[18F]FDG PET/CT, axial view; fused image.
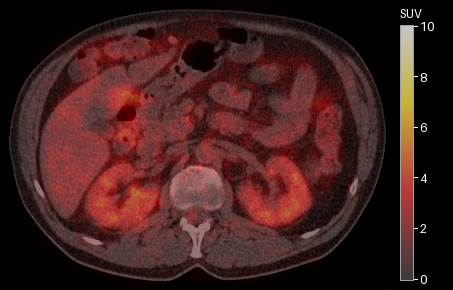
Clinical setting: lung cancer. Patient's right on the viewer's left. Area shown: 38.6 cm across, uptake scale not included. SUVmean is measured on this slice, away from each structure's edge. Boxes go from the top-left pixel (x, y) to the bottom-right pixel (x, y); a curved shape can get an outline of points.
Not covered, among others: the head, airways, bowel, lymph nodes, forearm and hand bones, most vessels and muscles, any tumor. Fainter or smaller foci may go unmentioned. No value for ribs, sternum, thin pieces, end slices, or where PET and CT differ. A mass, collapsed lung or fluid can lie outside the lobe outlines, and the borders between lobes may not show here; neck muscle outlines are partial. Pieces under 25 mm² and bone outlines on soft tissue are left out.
Abdominal level.
Gallbladder (91, 119) to (113, 138): mean SUV 1.4. Left kidney (237, 156) to (310, 224): mean SUV 3.6. Right kidney, (85, 163) to (158, 225), mean SUV 3.7. The liver is at outline (168, 52) (172, 52) (169, 61) (147, 81) (133, 86) (128, 82) (109, 89) (108, 104) (118, 110) (110, 118) (96, 119) (90, 125) (90, 130) (109, 146) (109, 155) (82, 192) (72, 215) (63, 218) (48, 198) (40, 171) (40, 137) (51, 112) (71, 92) (103, 71) (113, 66) (123, 66) (127, 71) (133, 63), mean SUV 2.0. The pancreas is at (156, 105) to (192, 141), mean SUV 1.8. Stomach with its contents (140, 40) to (223, 108): mean SUV 0.9; in or next to it: SUV up to 4.6 here. Aorta (194, 142) to (215, 162): mean SUV 2.3. IVC: (167, 143) to (181, 153). Left paraspinal muscles (204, 225) to (286, 265): mean SUV 0.8. Right paraspinal muscles (113, 228) to (189, 264): mean SUV 0.9. The left psoas muscle is at (225, 188) to (230, 210). The right psoas muscle is at (160, 188) to (167, 211). The vertebrae (parts of two levels) are at (170, 166) to (221, 201) and (180, 217) to (186, 224) and (184, 223) to (209, 256), mean SUV 1.7. Right ribs at (34, 180) to (42, 196) and (83, 237) to (99, 244). The left ribs are at (350, 179) to (356, 193) and (304, 229) to (318, 236).
Increased uptake in or close to the left kidney lies at (259, 211) to (272, 221), (280, 195) to (299, 217) and (292, 172) to (300, 182); highest among them: SUV up to 5.0 here. Increased uptake in or close to the right kidney lies at (94, 196) to (106, 206), (104, 213) to (120, 221) and (122, 186) to (152, 211); highest among them: SUV up to 5.4 here.
Further areas of uptake in the abdomen or pelvis: (119, 90) to (129, 101) and (119, 129) to (127, 138); brightest of these: SUV up to 4.7 here.